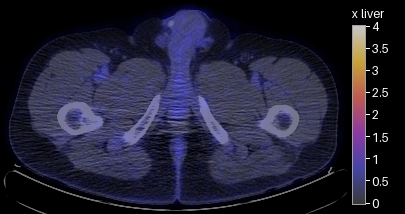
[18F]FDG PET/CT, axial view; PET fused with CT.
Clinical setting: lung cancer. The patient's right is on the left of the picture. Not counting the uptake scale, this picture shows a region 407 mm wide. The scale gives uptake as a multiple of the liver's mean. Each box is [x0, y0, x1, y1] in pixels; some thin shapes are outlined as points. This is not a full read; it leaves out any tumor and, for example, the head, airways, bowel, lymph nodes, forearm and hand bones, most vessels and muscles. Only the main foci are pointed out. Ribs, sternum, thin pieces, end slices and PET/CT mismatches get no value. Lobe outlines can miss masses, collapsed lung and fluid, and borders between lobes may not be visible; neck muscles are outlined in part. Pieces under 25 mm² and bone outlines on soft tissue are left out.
Pelvic level.
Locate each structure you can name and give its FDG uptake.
[{"structure": "left gluteus maximus", "location": "[210, 147, 289, 181]", "uptake": "mean uptake 0.2 times the liver's"}, {"structure": "right gluteus maximus", "location": "[67, 142, 148, 177]", "uptake": "mean uptake 0.3 times the liver's"}, {"structure": "left inferior pubic (ischiopubic) ramus and ischium", "location": "outline 198,96 203,99 213,118 226,133 228,140 225,144 220,143 207,126 200,112", "uptake": "mean uptake 0.4 times the liver's"}, {"structure": "right inferior pubic (ischiopubic) ramus and ischium", "location": "outline 157,95 158,107 152,120 144,133 129,144 124,139 124,134 143,116", "uptake": "mean uptake 0.4 times the liver's"}, {"structure": "left femur", "location": "[258, 105, 298, 137]", "uptake": "mean uptake 0.3 times the liver's"}, {"structure": "right femur", "location": "[57, 102, 102, 134]", "uptake": "mean uptake 0.4 times the liver's"}]